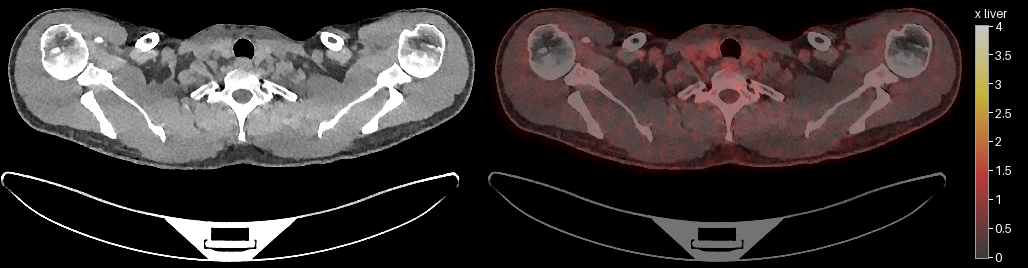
18F-FDG PET/CT, axial slice; CT on the left, PET fused with CT on the right.
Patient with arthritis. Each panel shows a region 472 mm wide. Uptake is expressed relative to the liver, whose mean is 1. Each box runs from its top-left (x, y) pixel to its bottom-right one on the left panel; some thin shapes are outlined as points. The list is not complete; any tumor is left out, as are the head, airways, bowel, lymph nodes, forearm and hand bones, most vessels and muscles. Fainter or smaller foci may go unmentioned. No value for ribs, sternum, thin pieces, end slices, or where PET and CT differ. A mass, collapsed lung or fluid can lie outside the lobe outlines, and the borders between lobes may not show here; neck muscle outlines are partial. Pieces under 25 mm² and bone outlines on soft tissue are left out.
The slice passes through the thoracic inlet.
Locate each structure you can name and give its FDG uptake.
Structures:
- Left thyroid lobe: (255, 40) to (271, 62)
- Right thyroid lobe: (215, 39) to (235, 58)
- Left deep back muscles: (248, 109) to (276, 140); mean uptake 0.4 times the liver's
- Right deep back muscles: (205, 106) to (234, 139); mean uptake 0.3 times the liver's
- Left clavicle: (316, 29) to (341, 48); mean uptake 0.1 times the liver's
- Right clavicle: (138, 29) to (163, 50); mean uptake 0.1 times the liver's
- Left humerus: (399, 23) to (444, 78); mean uptake 0.1 times the liver's
- Right humerus: (40, 23) to (88, 79); mean uptake 0.1 times the liver's
- Left scapula: outline (395, 62) (412, 75) (412, 81) (398, 86) (400, 102) (375, 118) (374, 130) (358, 133) (362, 123) (369, 120) (381, 105) (382, 100) (378, 98) (360, 110) (353, 110) (337, 130) (325, 131) (319, 137) (319, 129) (324, 123) (337, 122) (353, 105) (371, 94) (378, 85) (379, 75); mean uptake 0.3 times the liver's
- Right scapula: outline (87, 63) (106, 72) (111, 85) (142, 112) (148, 124) (162, 129) (163, 142) (146, 130) (143, 118) (136, 110) (105, 91) (97, 96) (122, 139) (115, 141) (104, 133) (106, 122) (81, 99) (87, 88) (75, 84) (75, 77); mean uptake 0.4 times the liver's
- Vertebra: outline (239, 71) (254, 75) (266, 99) (246, 118) (245, 142) (238, 141) (238, 120) (232, 109) (225, 102) (213, 99) (213, 95) (223, 90) (230, 75); mean uptake 0.6 times the liver's
- Right rib: (191, 82) to (217, 99)
- Left rib: (264, 81) to (296, 100)